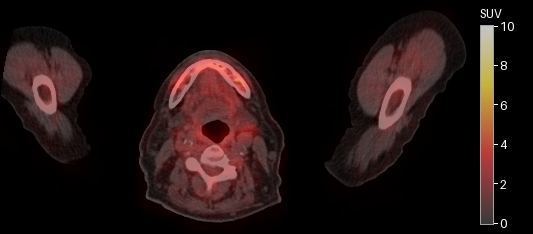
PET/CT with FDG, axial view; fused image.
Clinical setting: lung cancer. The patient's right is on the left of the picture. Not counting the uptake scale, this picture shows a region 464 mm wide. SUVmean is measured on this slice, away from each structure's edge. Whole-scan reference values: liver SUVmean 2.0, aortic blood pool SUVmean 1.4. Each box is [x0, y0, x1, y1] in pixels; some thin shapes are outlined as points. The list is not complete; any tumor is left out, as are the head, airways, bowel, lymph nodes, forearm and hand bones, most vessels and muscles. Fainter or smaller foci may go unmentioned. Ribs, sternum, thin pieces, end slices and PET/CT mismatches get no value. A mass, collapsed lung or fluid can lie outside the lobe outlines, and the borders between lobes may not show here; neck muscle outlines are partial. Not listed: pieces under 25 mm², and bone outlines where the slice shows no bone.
Level of the middle cervical spine.
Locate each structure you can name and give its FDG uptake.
| Structure | Location | Uptake |
|---|---|---|
| left humerus | [378, 77, 410, 130] | SUVmean 1.6 |
| right humerus | [33, 75, 56, 114] | SUVmean 1.6 |
| cervical vertebrae (parts of two levels) | [203, 146, 223, 157] and outline 201,155 211,163 220,161 225,155 236,175 217,180 208,189 203,176 196,169 189,169 186,161 189,158 196,159 208,176 220,175 224,167 201,162 | - |
Increased uptake at the level of the middle of the neck, over 4 cm in front of the spine, near the midline covers [174, 59, 246, 89] (peak SUV 5.0 in this picture). Focal uptake at the level of the middle of the neck, right of the midline, in front of the spine, at [196, 129, 203, 139]: peak SUV 3.4 in this picture. There is a focus of increased uptake at the level of the middle of the neck, left of the midline, in front of the spine (peak SUV 3.1 in this picture), at [236, 126, 253, 135]. Focal uptake at the level of the middle of the neck, left of the midline, in front of the spine, at [226, 133, 234, 139]: peak SUV 3.1 in this picture. A focus of increased uptake lies at the level of the middle of the neck, left of the midline, next to the spine, at [221, 141, 226, 148]; peak SUV 2.9 in this picture.